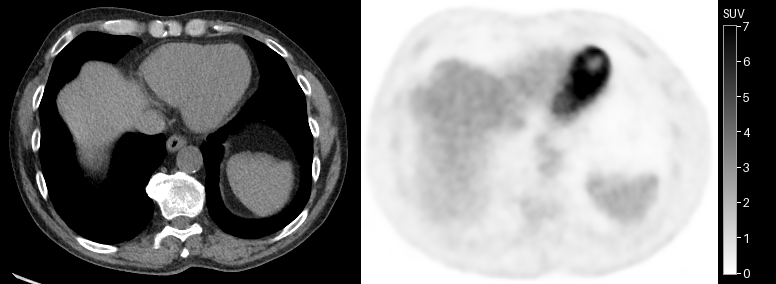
FDG PET/CT, axial view; CT on the left, PET in inverted gray scale on the right.
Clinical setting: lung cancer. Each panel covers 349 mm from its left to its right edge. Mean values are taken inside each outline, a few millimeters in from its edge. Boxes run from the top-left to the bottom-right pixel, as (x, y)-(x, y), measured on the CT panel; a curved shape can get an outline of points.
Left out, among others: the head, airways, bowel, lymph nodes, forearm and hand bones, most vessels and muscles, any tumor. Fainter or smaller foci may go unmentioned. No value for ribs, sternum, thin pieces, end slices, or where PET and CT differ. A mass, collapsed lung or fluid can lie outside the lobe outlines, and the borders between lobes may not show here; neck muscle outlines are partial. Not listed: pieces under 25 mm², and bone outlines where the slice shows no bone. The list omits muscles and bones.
Lower chest and upper abdomen.
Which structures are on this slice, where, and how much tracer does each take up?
Liver (58, 61)-(144, 160): SUVmean 2.5. The left lower lobe is at outline (295, 92) (303, 92) (307, 126) (312, 138) (311, 183) (306, 203) (291, 222) (263, 236) (241, 237) (227, 233) (208, 211) (207, 169) (201, 146) (210, 135) (234, 120) (248, 101) (274, 103), SUVmean 0.4. Right lower lobe, (39, 100)-(164, 243), SUVmean 0.9. Right middle lobe outline (85, 32) (134, 37) (138, 42) (117, 59) (85, 59) (78, 66) (77, 73) (42, 106) (54, 60) (74, 38): SUVmean 0.4. The left upper lobe is at (247, 37)-(301, 102), SUVmean 0.4. The spleen is at (227, 152)-(292, 216), SUVmean 1.4. Myocardium, outline (228, 44) (240, 46) (248, 54) (252, 63) (250, 83) (241, 100) (221, 123) (209, 130) (198, 131) (185, 121) (182, 103) (207, 61), SUVmean 3.2. The left ventricle is at (206, 51)-(246, 108), SUVmean 6.7. The right ventricle is at (142, 43)-(222, 105), SUVmean 1.9. The aorta is at (176, 146)-(203, 173), SUVmean 1.6. Inferior vena cava (131, 110)-(164, 134): SUVmean 1.9.